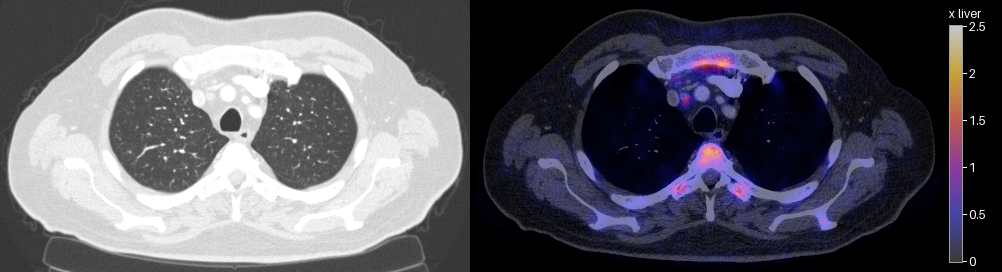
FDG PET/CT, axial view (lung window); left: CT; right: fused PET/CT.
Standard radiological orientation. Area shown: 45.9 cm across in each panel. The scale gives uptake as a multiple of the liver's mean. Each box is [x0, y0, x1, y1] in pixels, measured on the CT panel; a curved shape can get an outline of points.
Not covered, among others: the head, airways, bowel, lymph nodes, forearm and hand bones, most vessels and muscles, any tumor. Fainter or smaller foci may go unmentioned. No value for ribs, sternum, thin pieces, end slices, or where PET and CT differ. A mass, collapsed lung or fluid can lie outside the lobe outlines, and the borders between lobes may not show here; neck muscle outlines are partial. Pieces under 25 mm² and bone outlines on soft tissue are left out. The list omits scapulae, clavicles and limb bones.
The slice passes through the chest.
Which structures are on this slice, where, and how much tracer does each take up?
Structures:
- Left upper lobe: [252, 73, 357, 189]; mean uptake 0.1 times the liver's
- Right upper lobe: [109, 65, 228, 193]; mean uptake 0.1 times the liver's
- Left deep back muscles: [242, 193, 274, 220]; mean uptake 0.2 times the liver's
- Right deep back muscles: [195, 193, 229, 220]; mean uptake 0.2 times the liver's
- Sternum: [197, 45, 265, 71]
- Vertebrae (parts of two levels): [219, 144, 254, 169] and outline 226,170 229,170 226,178 232,190 224,187 217,192 210,193 205,198 199,198 198,194 and outline 247,173 251,174 259,184 265,184 274,194 274,198 269,200 261,193 256,192 252,184 242,187 242,184 246,181 and [232, 199, 240, 220]; mean uptake 1.4 times the liver's
- Right ribs: [175, 57, 185, 72] and [121, 60, 143, 84] and [102, 151, 120, 179] and outline 217,164 221,169 218,176 180,203 159,209 136,198 136,194 178,196 211,174
- Left ribs: [275, 53, 300, 81] and [324, 65, 351, 99] and [356, 139, 366, 164] and outline 257,164 263,174 302,196 336,182 343,182 343,186 322,201 277,195 253,174 253,167